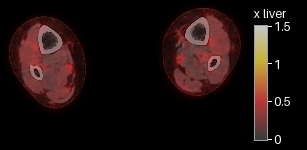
FDG PET/CT, axial slice; PET fused with CT.
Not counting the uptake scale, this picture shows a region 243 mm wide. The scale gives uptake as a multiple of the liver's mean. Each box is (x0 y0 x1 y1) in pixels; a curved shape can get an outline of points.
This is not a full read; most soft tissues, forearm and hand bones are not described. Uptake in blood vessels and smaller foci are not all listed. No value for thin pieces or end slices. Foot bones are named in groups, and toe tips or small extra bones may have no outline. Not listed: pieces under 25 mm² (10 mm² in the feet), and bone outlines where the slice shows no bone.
The slice passes through the lower legs.
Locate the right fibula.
At (30 65 41 79).
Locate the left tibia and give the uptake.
At (185 16 210 44); mean uptake 0.1 times the liver's.
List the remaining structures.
Left fibula: (208 56 220 70)
Right tibia: (38 25 61 53); mean uptake 0.1 times the liver's